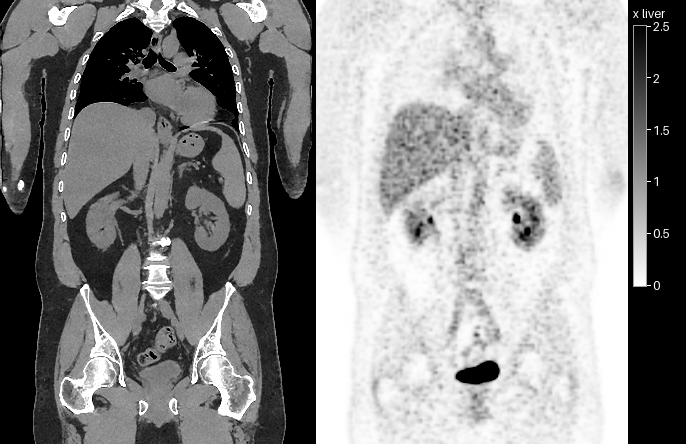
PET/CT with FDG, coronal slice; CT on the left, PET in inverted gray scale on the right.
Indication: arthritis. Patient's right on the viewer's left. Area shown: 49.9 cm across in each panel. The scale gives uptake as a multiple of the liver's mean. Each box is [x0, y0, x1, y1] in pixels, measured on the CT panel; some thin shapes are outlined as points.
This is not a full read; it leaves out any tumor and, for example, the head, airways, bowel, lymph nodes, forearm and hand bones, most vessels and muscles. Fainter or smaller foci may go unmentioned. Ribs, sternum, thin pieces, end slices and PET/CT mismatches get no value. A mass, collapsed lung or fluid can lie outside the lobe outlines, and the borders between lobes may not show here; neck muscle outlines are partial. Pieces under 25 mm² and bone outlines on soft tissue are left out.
The plane lies in the middle of the trunk.
[{"structure": "left adrenal gland", "location": "[179, 163, 187, 175]"}, {"structure": "urinary bladder", "location": "[140, 360, 179, 379]", "uptake": "peak above 2.5 times the liver's mean, the top of the scale"}, {"structure": "left kidney", "location": "[185, 185, 229, 249]", "uptake": "mean uptake 1.2 times the liver's"}, {"structure": "right kidney", "location": "[85, 191, 118, 247]", "uptake": "mean uptake 1.1 times the liver's"}, {"structure": "liver", "location": "[63, 101, 142, 217] and [146, 131, 157, 157]", "uptake": "here 1.0 times the whole liver's mean"}, {"structure": "left lower lobe", "location": "[232, 119, 237, 128]"}, {"structure": "right lower lobe", "location": "[75, 83, 146, 114]", "uptake": "mean uptake 0.2 times the liver's"}, {"structure": "right middle lobe", "location": "[80, 71, 134, 89]", "uptake": "mean uptake 0.2 times the liver's"}, {"structure": "left upper lobe", "location": "[173, 15, 237, 118]", "uptake": "mean uptake 0.2 times the liver's"}, {"structure": "right upper lobe", "location": "[83, 18, 151, 74]", "uptake": "mean uptake 0.2 times the liver's"}, {"structure": "spleen", "location": "[200, 126, 245, 207]", "uptake": "mean uptake 0.8 times the liver's"}, {"structure": "stomach", "location": "[175, 131, 204, 157]", "uptake": "mean uptake 0.7 times the liver's"}, {"structure": "myocardium", "location": "[180, 85, 215, 125]", "uptake": "mean uptake 0.6 times the liver's"}, {"structure": "left atrium", "location": "[146, 76, 184, 113]", "uptake": "mean uptake 0.8 times the liver's"}, {"structure": "left ventricle", "location": "[182, 91, 206, 117]", "uptake": "mean uptake 0.7 times the liver's"}, {"structure": "aorta", "location": "[154, 149, 170, 217] and [161, 35, 179, 57]", "uptake": "mean uptake 0.8 times the liver's"}, {"structure": "left iliac vein", "location": "outline 162,299 168,303 174,317 181,325 182,339 178,337 173,321 164,317 161,313 160,301", "uptake": "mean uptake 0.9 times the liver's"}, {"structure": "right iliac vein", "location": "[132, 295, 144, 335]", "uptake": "mean uptake 0.9 times the liver's"}, {"structure": "inferior vena cava", "location": "[133, 108, 154, 188]", "uptake": "mean uptake 0.8 times the liver's"}, {"structure": "pulmonary artery", "location": "[173, 54, 185, 67] and [134, 69, 145, 75]", "uptake": "mean uptake 0.8 times the liver's"}, {"structure": "left gluteus maximus", "location": "[239, 438, 243, 443]"}, {"structure": "right gluteus maximus", "location": "[70, 436, 73, 443]"}, {"structure": "left gluteus medius", "location": "[228, 294, 256, 370]", "uptake": "mean uptake 0.3 times the liver's"}, {"structure": "right gluteus medius", "location": "[58, 295, 84, 377]", "uptake": "mean uptake 0.2 times the liver's"}, {"structure": "left gluteus minimus", "location": "outline 224,318 227,318 231,325 229,329 231,331 231,344 243,366 242,372 236,368 230,355 222,345 220,325", "uptake": "mean uptake 0.3 times the liver's"}, {"structure": "right gluteus minimus", "location": "outline 86,316 93,326 93,338 95,339 81,367 72,375 68,375 82,350 85,339 84,320", "uptake": "mean uptake 0.3 times the liver's"}, {"structure": "left iliopsoas", "location": "[171, 239, 222, 339]", "uptake": "mean uptake 0.2 times the liver's"}, {"structure": "right iliopsoas", "location": "[90, 246, 139, 340]", "uptake": "mean uptake 0.2 times the liver's"}, {"structure": "left ilium and acetabulum", "location": "outline 226,281 230,281 235,289 221,313 219,342 225,354 224,357 212,355 205,363 201,364 196,369 197,378 193,383 191,380 197,345 224,302", "uptake": "mean uptake 0.4 times the liver's"}, {"structure": "left pubic bone", "location": "[168, 398, 177, 413]"}, {"structure": "right ilium and acetabulum", "location": "outline 85,283 88,285 88,297 94,313 107,332 111,334 117,346 122,379 125,385 119,383 119,375 106,360 91,359 91,349 95,344 93,321 79,290", "uptake": "mean uptake 0.4 times the liver's"}, {"structure": "right inferior pubic (ischiopubic) ramus", "location": "[138, 400, 146, 413]"}, {"structure": "left femur", "location": "[200, 354, 254, 419]", "uptake": "mean uptake 0.2 times the liver's"}, {"structure": "right femur", "location": "[60, 356, 115, 413]", "uptake": "mean uptake 0.2 times the liver's"}, {"structure": "right humerus", "location": "[18, 181, 22, 187]"}, {"structure": "left scapula", "location": "[236, 0, 267, 20]", "uptake": "mean uptake 0.4 times the liver's"}, {"structure": "right scapula", "location": "[49, 4, 76, 24]", "uptake": "mean uptake 0.4 times the liver's"}, {"structure": "vertebrae (parts of six levels)", "location": "[141, 0, 150, 2] and [131, 0, 177, 20] and [149, 23, 164, 30] and [151, 239, 168, 245] and [147, 251, 165, 258] and [145, 264, 169, 282] and [144, 285, 169, 299]", "uptake": "mean uptake 0.7 times the liver's"}, {"structure": "right ribs", "location": "[116, 5, 133, 20] and [143, 20, 145, 23] and [93, 31, 102, 40] and [82, 54, 88, 64] and [74, 74, 79, 83] and [70, 89, 75, 98] and [68, 108, 73, 118] and [65, 129, 69, 140] and [61, 153, 65, 164] and [59, 181, 62, 190] and [61, 213, 64, 219]"}, {"structure": "left ribs", "location": "[177, 3, 196, 17] and [212, 28, 221, 34] and [225, 48, 231, 57] and [232, 65, 237, 74] and [235, 83, 239, 92] and [237, 103, 241, 112] and [239, 123, 243, 134] and [243, 144, 248, 155] and [247, 173, 250, 183] and [247, 205, 250, 214]"}]
On PET there is increased uptake at [197, 214, 203, 223], [204, 228, 213, 239] and [216, 216, 220, 220], in or next to the left kidney (highest among them: peak above 2.5 times the liver's mean, the top of the scale). Increased uptake in or close to the right kidney lies at [99, 223, 105, 235] and [112, 218, 115, 223]; brightest of these: peak above 2.5 times the liver's mean, the top of the scale.